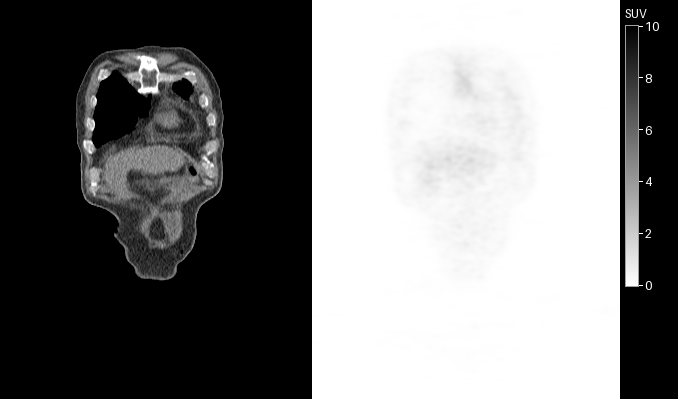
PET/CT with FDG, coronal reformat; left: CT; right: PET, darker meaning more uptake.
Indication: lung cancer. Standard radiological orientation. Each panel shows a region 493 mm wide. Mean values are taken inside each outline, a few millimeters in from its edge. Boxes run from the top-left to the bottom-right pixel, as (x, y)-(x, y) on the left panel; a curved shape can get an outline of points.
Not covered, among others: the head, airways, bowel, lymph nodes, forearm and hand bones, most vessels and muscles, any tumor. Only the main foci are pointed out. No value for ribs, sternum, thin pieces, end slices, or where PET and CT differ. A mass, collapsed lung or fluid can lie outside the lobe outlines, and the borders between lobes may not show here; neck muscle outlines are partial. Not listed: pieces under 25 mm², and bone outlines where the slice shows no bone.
The plane lies in the front part of the trunk.
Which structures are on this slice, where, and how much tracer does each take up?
Liver, (103, 146)-(184, 194), mean SUV 1.0. Middle lobe of the right lung (93, 103)-(148, 145): mean SUV 0.2. Upper lobe of the left lung at (173, 81)-(190, 98). Upper lobe of the right lung, (96, 73)-(148, 106), mean SUV 0.2. Right ventricle at (160, 109)-(183, 126). Sternum at (137, 58)-(159, 93).